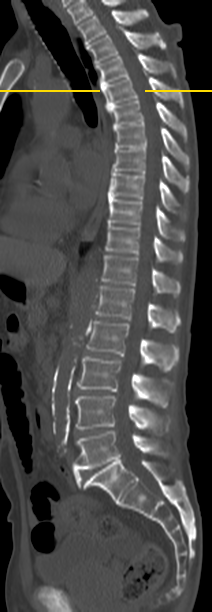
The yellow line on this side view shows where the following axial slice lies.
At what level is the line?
The line runs through the body of T5.
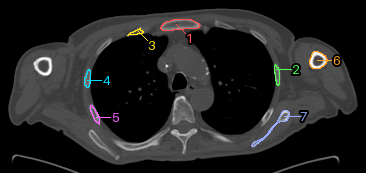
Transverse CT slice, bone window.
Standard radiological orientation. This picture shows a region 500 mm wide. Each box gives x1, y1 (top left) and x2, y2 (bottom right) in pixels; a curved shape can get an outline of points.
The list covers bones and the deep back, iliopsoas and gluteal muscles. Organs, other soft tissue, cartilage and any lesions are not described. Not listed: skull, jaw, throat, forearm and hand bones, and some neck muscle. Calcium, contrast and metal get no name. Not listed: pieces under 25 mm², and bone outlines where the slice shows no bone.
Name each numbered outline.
1: sternum
2: left 4th rib
3: right 2nd rib
4: right 4th rib
5: right 5th rib
6: left humerus
7: left scapula
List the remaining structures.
T5 vertebra: x1=172 y1=100 x2=194 y2=124 and outline 194,129 196,132 192,134 185,142 183,153 182,142 176,135 171,134 171,131 184,134
Left 2nd rib: x1=215 y1=21 x2=233 y2=28
Left 3rd rib: x1=250 y1=31 x2=265 y2=43
Left 5th rib: x1=261 y1=109 x2=272 y2=125
Left 6th rib: x1=207 y1=131 x2=230 y2=142
Right 3rd rib: x1=96 y1=39 x2=111 y2=54
Right 6th rib: outline 169,127 158,143 154,145 126,149 115,143 115,141 129,144 143,143
Right humerus: x1=33 y1=56 x2=52 y2=75
Right scapula: outline 90,129 97,134 109,149 118,155 117,158 92,140 89,136
Left deep back muscles: x1=189 y1=134 x2=212 y2=150
Right deep back muscles: x1=159 y1=137 x2=180 y2=151